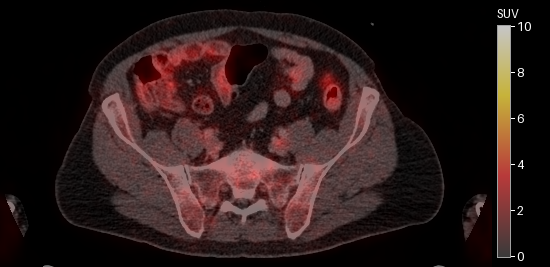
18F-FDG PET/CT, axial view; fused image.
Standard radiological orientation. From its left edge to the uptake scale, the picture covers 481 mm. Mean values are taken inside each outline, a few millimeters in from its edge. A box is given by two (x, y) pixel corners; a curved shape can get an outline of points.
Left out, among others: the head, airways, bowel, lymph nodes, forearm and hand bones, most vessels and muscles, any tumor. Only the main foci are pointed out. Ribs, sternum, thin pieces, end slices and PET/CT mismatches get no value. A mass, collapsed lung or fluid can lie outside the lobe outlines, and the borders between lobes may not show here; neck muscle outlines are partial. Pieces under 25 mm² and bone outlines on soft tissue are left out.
Pelvis.
The left iliac artery is at (279, 129)-(286, 137). Right iliac artery: (204, 129)-(212, 137). Left iliac vein: (271, 139)-(287, 155). Right iliac vein at (204, 136)-(217, 152). Left deep back muscles, (248, 213)-(280, 240), SUVmean 0.6. The right deep back muscles are at (208, 213)-(238, 240), SUVmean 0.8. Left gluteus maximus (310, 193)-(378, 235): SUVmean 0.6. Right gluteus maximus outline (113, 193) (123, 193) (137, 203) (169, 216) (177, 224) (180, 234) (168, 234) (125, 214) (111, 203): SUVmean 0.5. Left gluteus medius, (318, 112)-(394, 208), SUVmean 0.6. Right gluteus medius outline (97, 124) (103, 126) (113, 142) (133, 156) (169, 192) (172, 200) (169, 208) (151, 205) (114, 183) (99, 169) (91, 152) (91, 139): SUVmean 0.6. Right gluteus minimus at (111, 133)-(129, 151). Left iliopsoas, (285, 96)-(358, 162), SUVmean 0.7. The right iliopsoas is at (128, 110)-(201, 163), SUVmean 0.8. The left ilium is at outline (364, 87) (378, 92) (366, 131) (324, 173) (315, 193) (309, 223) (291, 239) (285, 231) (285, 210) (298, 189) (304, 171) (302, 166) (324, 163) (347, 143) (355, 129), SUVmean 1.5. The right ilium is at outline (114, 93) (120, 96) (130, 132) (138, 145) (165, 166) (184, 166) (187, 185) (204, 215) (203, 231) (198, 237) (191, 235) (179, 220) (178, 209) (161, 173) (111, 126) (102, 103), SUVmean 1.4. Sacrum (185, 149)-(301, 208) and outline (259, 200) (264, 201) (266, 209) (250, 212) (246, 215) (244, 223) (242, 223) (241, 214) (219, 209) (224, 201) (229, 201) (234, 207) (244, 210): SUVmean 1.7.